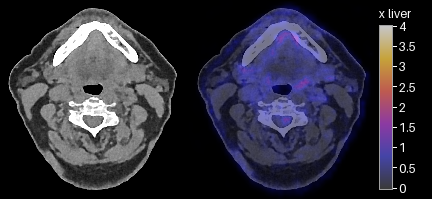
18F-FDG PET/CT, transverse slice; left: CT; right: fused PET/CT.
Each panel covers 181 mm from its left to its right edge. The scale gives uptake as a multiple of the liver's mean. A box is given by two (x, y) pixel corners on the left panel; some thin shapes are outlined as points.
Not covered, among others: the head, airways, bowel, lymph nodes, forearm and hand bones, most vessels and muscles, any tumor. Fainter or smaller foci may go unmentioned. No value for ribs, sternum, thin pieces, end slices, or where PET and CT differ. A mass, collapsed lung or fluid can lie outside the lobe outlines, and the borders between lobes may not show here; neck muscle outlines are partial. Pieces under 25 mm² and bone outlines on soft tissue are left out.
Level of the upper cervical spine.
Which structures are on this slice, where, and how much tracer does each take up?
Cervical vertebra: (65, 100)-(119, 140); mean uptake 0.5 times the liver's